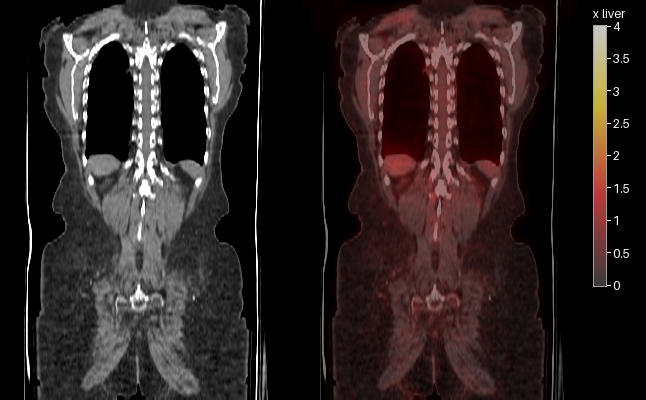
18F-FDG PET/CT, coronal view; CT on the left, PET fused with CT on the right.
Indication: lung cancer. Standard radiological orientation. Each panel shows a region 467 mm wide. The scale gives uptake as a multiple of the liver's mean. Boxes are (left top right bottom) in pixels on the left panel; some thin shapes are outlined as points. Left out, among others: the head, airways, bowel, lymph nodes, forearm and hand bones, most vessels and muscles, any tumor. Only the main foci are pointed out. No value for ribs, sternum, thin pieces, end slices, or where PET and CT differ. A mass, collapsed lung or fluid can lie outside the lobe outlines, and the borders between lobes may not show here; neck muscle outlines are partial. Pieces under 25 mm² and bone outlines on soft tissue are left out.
The plane lies in the back part of the trunk.
The liver is at (89 153 118 174), here 1.0 times the whole liver's mean. The left lower lobe is at (161 47 205 161), mean uptake 0.3 times the liver's. Right lower lobe, (87 50 131 158), mean uptake 0.3 times the liver's. The right upper lobe is at outline 108,44 118,44 121,52 114,52 113,55 106,55 105,58 100,58 99,61 95,61 94,65 95,59 100,55 102,47 107,47. Spleen: (181 162 197 177). Left deep back muscles, (142 184 179 290) and (149 25 164 46), mean uptake 0.4 times the liver's. Right deep back muscles, (105 184 140 296) and (127 25 143 46), mean uptake 0.5 times the liver's. Left gluteus maximus, (149 278 197 393), mean uptake 0.3 times the liver's. The right gluteus maximus is at (83 278 127 386), mean uptake 0.4 times the liver's. Sacrum, (130 284 148 308) and (116 297 126 308), mean uptake 0.4 times the liver's. Left scapula at outline 221,22 224,22 224,30 221,34 220,40 214,47 218,69 219,87 216,102 214,102 213,97 217,93 216,62 209,47 199,46 198,41 201,41 202,44 213,44 217,36 217,25 220,25. Right scapula: outline 64,34 71,34 71,49 78,56 88,50 88,55 85,55 84,58 77,62 73,72 73,105 77,118 74,118 72,111 72,69 75,65 75,59 72,53 68,52 64,43. Vertebrae (parts of 13 levels) at (145 28 147 33) and (143 37 149 49) and (130 47 161 58) and (136 59 142 68) and (149 59 155 68) and (139 75 140 83) and (151 75 153 83) and (138 91 141 99) and (151 91 153 99) and (138 103 141 111) and (151 106 153 111) and (138 119 141 127) and (151 119 155 127) and (150 131 155 146) and (137 134 141 146) and (135 150 143 174) and (147 153 156 174) and (132 169 137 180) and (151 169 161 183) and (139 178 149 196) and (141 200 144 215) and (138 222 140 240). Right ribs: outline 110,34 118,34 117,40 108,40 107,43 102,43 94,55 91,55 89,58 89,53 92,47 95,47 96,44 100,43 100,41 105,41 106,37 109,37 and (124 44 131 49) and (130 59 134 65) and (85 66 90 74) and (133 72 137 80) and (83 78 88 90) and (135 87 137 96) and (83 94 86 105) and (135 103 137 108) and (83 112 86 121) and (132 119 136 124) and (82 131 85 140) and (132 134 136 140) and (83 156 85 165) and (125 159 131 168) and (89 175 92 183). Left ribs at (179 34 190 40) and (162 44 172 49) and (193 50 203 61) and (157 59 161 65) and (201 66 207 77) and (155 72 158 80) and (204 87 208 96) and (155 87 157 93) and (155 100 158 108) and (204 106 207 118) and (156 116 159 127) and (206 128 210 136) and (157 137 161 143) and (205 153 208 161) and (161 166 167 174) and (196 178 200 186).